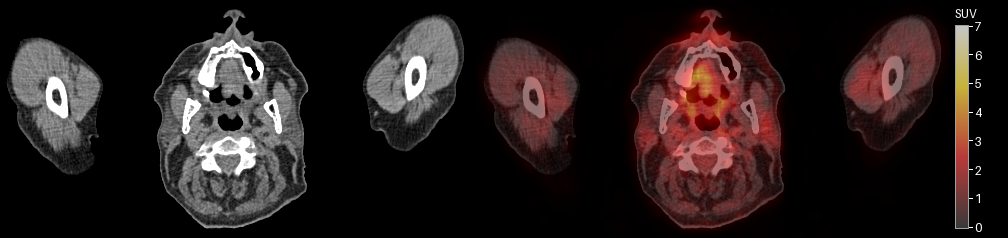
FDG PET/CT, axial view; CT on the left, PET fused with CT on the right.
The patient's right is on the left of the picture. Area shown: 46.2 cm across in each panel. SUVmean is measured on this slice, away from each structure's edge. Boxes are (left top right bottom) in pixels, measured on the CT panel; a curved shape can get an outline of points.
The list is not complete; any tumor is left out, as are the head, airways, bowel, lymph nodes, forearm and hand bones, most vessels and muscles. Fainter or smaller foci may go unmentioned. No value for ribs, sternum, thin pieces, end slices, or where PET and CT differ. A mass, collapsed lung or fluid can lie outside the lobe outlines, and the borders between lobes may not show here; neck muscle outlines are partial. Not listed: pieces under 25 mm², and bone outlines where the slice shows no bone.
Level of the upper cervical spine.
On this slice:
Left humerus: (405 55 426 98); SUVmean 0.8
Right humerus: (46 76 67 117); SUVmean 0.8
Cervical vertebrae (parts of two levels): (196 137 255 174) and (202 161 206 169); SUVmean 1.7
Focal uptake at the level of the upper neck, over 4 cm in front of the spine, near the midline, at (210 64 236 97): peak SUV 4.5 in this picture. There is a focus of increased uptake at the level of the upper neck, left of the midline, in front of the spine (peak SUV 3.7 in this picture), at (234 96 250 116). There is a focus of increased uptake at the level of the upper neck, right of the midline, in front of the spine (peak SUV 3.6 in this picture), at (203 91 219 117).